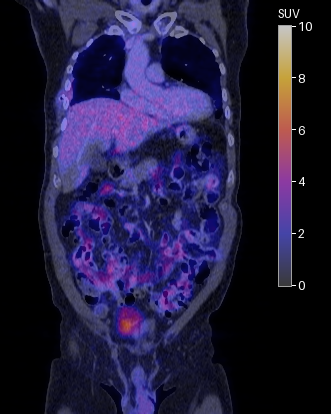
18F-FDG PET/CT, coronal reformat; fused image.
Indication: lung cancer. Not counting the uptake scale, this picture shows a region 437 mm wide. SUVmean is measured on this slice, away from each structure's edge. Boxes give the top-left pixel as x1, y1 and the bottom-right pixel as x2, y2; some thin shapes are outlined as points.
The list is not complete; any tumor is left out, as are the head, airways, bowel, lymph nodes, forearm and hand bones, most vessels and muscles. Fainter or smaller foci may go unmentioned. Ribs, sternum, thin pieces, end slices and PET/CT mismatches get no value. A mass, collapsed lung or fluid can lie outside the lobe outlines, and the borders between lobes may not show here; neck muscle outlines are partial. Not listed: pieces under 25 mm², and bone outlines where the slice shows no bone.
The plane lies in the middle of the trunk.
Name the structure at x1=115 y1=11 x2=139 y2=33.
Right clavicle, SUVmean 1.1.
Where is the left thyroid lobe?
At x1=142 y1=0 x2=158 y2=14.
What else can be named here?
Right middle lobe: x1=71 y1=79 x2=118 y2=104; SUVmean 0.9
Pancreas: x1=119 y1=157 x2=156 y2=186; SUVmean 1.6
Right ventricle: x1=148 y1=105 x2=167 y2=119
Aorta: x1=124 y1=43 x2=157 y2=98; SUVmean 2.3
Right thyroid lobe: x1=130 y1=0 x2=141 y2=10
Left ventricle: x1=155 y1=90 x2=205 y2=115; SUVmean 2.4
Left upper lobe: x1=161 y1=36 x2=221 y2=104 and x1=215 y1=107 x2=221 y2=117; SUVmean 0.6
Portal and splenic vein: x1=112 y1=129 x2=118 y2=134
Left clavicle: x1=154 y1=11 x2=175 y2=35; SUVmean 1.4
Liver: x1=57 y1=99 x2=169 y2=192; SUVmean 2.6
Myocardium: outline 172,84 188,84 204,92 210,99 210,106 212,107 210,115 200,121 175,121 163,115 155,106 155,103 165,105 169,111 180,116 199,116 206,108 204,99 193,91 178,89 177,91 166,93 164,88; SUVmean 1.9
Right atrium: x1=119 y1=84 x2=150 y2=110; SUVmean 2.4
Left ribs: x1=171 y1=26 x2=187 y2=38 and x1=199 y1=37 x2=203 y2=44 and x1=213 y1=51 x2=217 y2=57 and x1=219 y1=64 x2=224 y2=74 and x1=222 y1=90 x2=226 y2=100 and x1=225 y1=107 x2=228 y2=119 and x1=227 y1=135 x2=232 y2=145 and x1=227 y1=170 x2=232 y2=181
Pulmonary artery: x1=145 y1=64 x2=163 y2=81; SUVmean 2.1
Right upper lobe: x1=73 y1=36 x2=123 y2=80; SUVmean 0.8
Stomach: x1=175 y1=126 x2=195 y2=143; SUVmean 1.6
Right ribs: x1=105 y1=26 x2=120 y2=35 and x1=87 y1=39 x2=92 y2=46 and x1=72 y1=52 x2=78 y2=59 and x1=67 y1=66 x2=71 y2=72 and x1=65 y1=81 x2=69 y2=89 and x1=63 y1=97 x2=67 y2=108 and x1=60 y1=120 x2=65 y2=130 and x1=53 y1=146 x2=57 y2=156 and x1=53 y1=174 x2=59 y2=186
Gallbladder: x1=90 y1=150 x2=106 y2=169; SUVmean 1.0
There is increased uptake at x1=119 y1=309 x2=139 y2=332 (peak SUV 6.4 in this picture).